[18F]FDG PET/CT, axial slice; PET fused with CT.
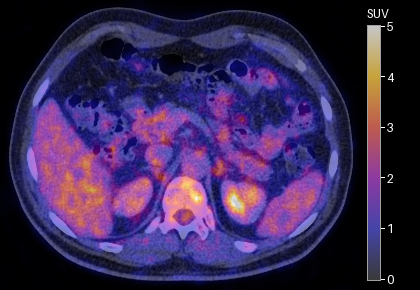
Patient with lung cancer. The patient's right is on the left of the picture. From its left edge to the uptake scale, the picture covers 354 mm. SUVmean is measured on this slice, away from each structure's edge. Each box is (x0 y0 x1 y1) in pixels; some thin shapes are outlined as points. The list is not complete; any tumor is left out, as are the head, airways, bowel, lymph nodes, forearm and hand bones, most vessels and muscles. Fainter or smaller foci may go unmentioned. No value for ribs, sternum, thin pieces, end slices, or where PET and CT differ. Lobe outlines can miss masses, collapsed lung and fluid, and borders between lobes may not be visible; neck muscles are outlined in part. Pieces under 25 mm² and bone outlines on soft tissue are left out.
Abdomen.
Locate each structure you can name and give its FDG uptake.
The left adrenal gland is at (216 157 231 174). The right adrenal gland is at (142 165 162 174). Left kidney (220 180 265 224): SUVmean 3.0. Right kidney, (112 177 151 216), SUVmean 2.5. The liver is at (32 98 111 238), SUVmean 2.4. Pancreas, outline 208,120 215,120 227,128 230,142 237,151 272,169 267,179 248,176 226,159 and (149 102 176 136), SUVmean 2.0. The spleen is at (257 172 322 236), SUVmean 2.2. The stomach is at (123 97 142 110). Aorta (182 152 208 177): SUVmean 1.8. The inferior vena cava is at (145 145 171 164), SUVmean 1.8. Portal and splenic vein (163 108 210 136): SUVmean 1.7. Left deep back muscles (186 235 241 264): SUVmean 1.2. The right deep back muscles are at (125 234 178 261), SUVmean 1.0. Vertebra, (160 177 207 238), SUVmean 2.7 away from the focus. Right ribs at (34 80 48 104) and (28 148 36 177) and (49 212 74 236) and (145 218 159 231) and (100 243 121 251). Left ribs at (322 97 330 117) and (329 151 336 174) and (291 212 316 236) and (205 213 213 227) and (236 242 256 251).
On PET there is increased uptake at (229 193 242 210), in or next to the left kidney (peak above SUV 5, the top of the scale).
Focal uptake in the spine, at (192 194 200 200): peak above SUV 5, the top of the scale.